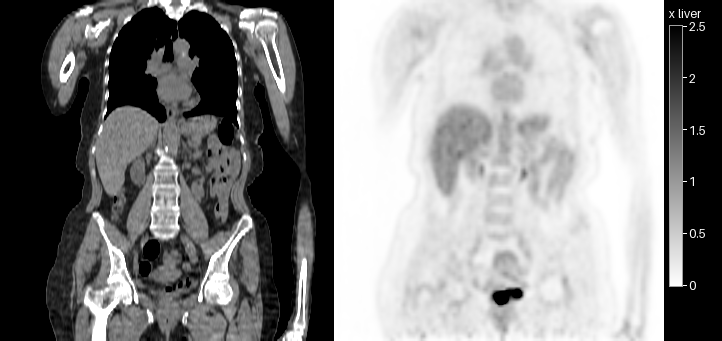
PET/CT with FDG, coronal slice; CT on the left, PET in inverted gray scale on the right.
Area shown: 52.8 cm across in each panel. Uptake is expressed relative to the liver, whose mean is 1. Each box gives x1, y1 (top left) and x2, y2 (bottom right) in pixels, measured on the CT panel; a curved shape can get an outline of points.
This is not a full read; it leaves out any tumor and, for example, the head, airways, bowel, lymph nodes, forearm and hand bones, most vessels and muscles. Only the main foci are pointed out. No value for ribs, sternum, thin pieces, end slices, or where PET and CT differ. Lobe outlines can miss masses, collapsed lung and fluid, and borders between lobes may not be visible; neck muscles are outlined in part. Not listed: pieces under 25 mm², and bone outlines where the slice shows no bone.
The plane lies in the middle of the trunk.
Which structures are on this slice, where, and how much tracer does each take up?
The left adrenal is at x1=182 y1=141 x2=187 y2=152. Right adrenal at x1=150 y1=138 x2=155 y2=146. The left kidney is at x1=193 y1=169 x2=197 y2=174. Liver, x1=96 y1=106 x2=157 y2=196, here 1.0 times the whole liver's mean. Lower lobe of the left lung, x1=185 y1=91 x2=237 y2=124, about 0.2 x liver. Lower lobe of the right lung, x1=106 y1=78 x2=165 y2=121, about 0.2 x liver. Middle lobe of the right lung x1=109 y1=69 x2=151 y2=87: about 0.2 x liver. Upper lobe of the left lung, x1=178 y1=9 x2=237 y2=96, about 0.2 x liver. The upper lobe of the right lung is at x1=109 y1=9 x2=176 y2=71, about 0.2 x liver. The pancreas is at x1=191 y1=135 x2=201 y2=146. The stomach with its contents is at x1=180 y1=116 x2=216 y2=137, about 0.9 x liver. Heart muscle at x1=184 y1=97 x2=197 y2=108. The left atrium is at x1=158 y1=75 x2=190 y2=102, about 0.7 x liver. Aorta, x1=163 y1=119 x2=177 y2=152 and x1=175 y1=41 x2=187 y2=52, about 0.8 x liver. Left iliac vein at x1=181 y1=235 x2=195 y2=252. Pulmonary artery: x1=149 y1=63 x2=169 y2=71 and x1=177 y1=59 x2=190 y2=68. Left gluteus medius, x1=241 y1=232 x2=256 y2=281, about 0.2 x liver. Right gluteus medius, x1=75 y1=219 x2=99 y2=293, about 0.3 x liver. The left gluteus minimus is at x1=229 y1=247 x2=245 y2=284, about 0.2 x liver. Right gluteus minimus x1=89 y1=244 x2=110 y2=287: about 0.3 x liver. The left iliopsoas muscle is at outline 181,178 188,193 197,203 198,209 202,213 207,228 207,237 210,241 217,232 226,232 227,228 231,228 234,225 233,234 229,240 220,249 213,252 212,256 205,256 204,250 198,241 194,240 186,227 180,199 182,190 and x1=227 y1=303 x2=234 y2=315, about 0.2 x liver. Right iliopsoas muscle outline 148,175 151,178 148,215 137,237 131,241 128,249 123,252 122,249 118,249 109,240 105,231 105,222 110,222 111,225 114,225 122,235 128,234 127,222 129,213: about 0.3 x liver. Left iliac bone and acetabulum outline 242,216 249,216 251,227 248,228 245,234 241,235 232,247 226,266 227,274 229,275 227,281 219,281 218,277 217,281 213,281 207,290 202,291 203,299 198,299 210,260 214,253 217,250 221,250 224,244 235,234: about 0.3 x liver. Left ischiopubic ramus at x1=182 y1=313 x2=187 y2=324. The right iliac bone and acetabulum are at outline 92,213 99,213 107,237 114,247 121,250 137,302 134,299 130,299 131,294 128,288 121,284 120,281 114,281 113,284 108,281 111,268 109,250 101,234 98,222 93,218, about 0.5 x liver. The right ischiopubic ramus is at x1=147 y1=310 x2=152 y2=321. Sacrum at x1=154 y1=232 x2=174 y2=240. The left clavicle is at x1=241 y1=9 x2=261 y2=18. The left femur is at x1=205 y1=278 x2=231 y2=306, about 0.1 x liver. The right femur is at x1=84 y1=278 x2=130 y2=340, about 0.3 x liver. The left humerus is at x1=254 y1=19 x2=284 y2=93, about 0.3 x liver. The right humerus is at x1=59 y1=53 x2=74 y2=80, about 0.3 x liver. Left scapula x1=240 y1=19 x2=255 y2=33 and x1=263 y1=13 x2=275 y2=21: about 0.4 x liver. Right scapula x1=85 y1=19 x2=109 y2=37 and x1=78 y1=9 x2=91 y2=15: about 0.5 x liver. Vertebrae (parts of six levels), x1=181 y1=0 x2=185 y2=2 and x1=156 y1=0 x2=190 y2=18 and x1=155 y1=156 x2=176 y2=168 and x1=153 y1=172 x2=178 y2=190 and x1=152 y1=191 x2=178 y2=209 and x1=150 y1=213 x2=178 y2=227, about 0.5 x liver. The right ribs are at x1=148 y1=0 x2=155 y2=5 and x1=124 y1=16 x2=130 y2=24 and x1=114 y1=34 x2=116 y2=40 and x1=107 y1=47 x2=110 y2=52 and x1=106 y1=59 x2=108 y2=65 and x1=105 y1=75 x2=108 y2=83 and x1=106 y1=91 x2=108 y2=99 and x1=103 y1=109 x2=105 y2=118 and x1=98 y1=125 x2=101 y2=134 and x1=92 y1=147 x2=94 y2=152. Left ribs at x1=187 y1=0 x2=206 y2=12 and x1=221 y1=25 x2=228 y2=33 and x1=233 y1=41 x2=236 y2=49 and x1=235 y1=53 x2=238 y2=62 and x1=238 y1=66 x2=240 y2=74 and x1=238 y1=88 x2=240 y2=96 and x1=236 y1=100 x2=240 y2=108 and x1=238 y1=119 x2=240 y2=124 and x1=241 y1=135 x2=242 y2=143 and x1=243 y1=153 x2=245 y2=159.
Further areas of uptake in the abdomen or pelvis: x1=158 y1=288 x2=187 y2=302; peak above the display maximum of 2.5 x liver.